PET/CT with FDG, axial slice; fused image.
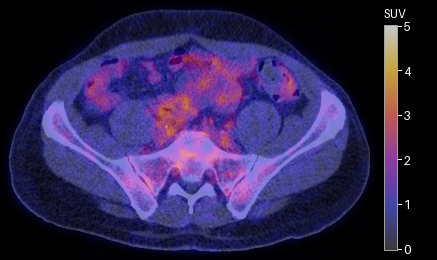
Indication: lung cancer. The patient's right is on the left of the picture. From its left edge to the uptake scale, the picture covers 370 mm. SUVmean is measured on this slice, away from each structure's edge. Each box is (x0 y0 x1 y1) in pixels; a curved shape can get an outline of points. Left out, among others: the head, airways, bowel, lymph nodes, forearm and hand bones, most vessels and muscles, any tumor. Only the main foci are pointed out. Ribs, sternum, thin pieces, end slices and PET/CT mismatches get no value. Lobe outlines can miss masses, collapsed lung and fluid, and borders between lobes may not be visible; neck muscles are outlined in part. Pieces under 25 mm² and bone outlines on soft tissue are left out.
Pelvis.
Left iliac artery at (225 125 235 134). Right iliac artery at (158 118 166 127). Left iliac vein (202 125 235 147): SUVmean 2.4. Right iliac vein at (155 128 166 142). Left deep back muscles, (196 197 226 227), SUVmean 0.9. Right deep back muscles, (156 195 186 225), SUVmean 0.7. Left gluteus maximus: (255 202 286 214). Right gluteus maximus at (96 202 130 218). Left gluteus medius, (264 132 344 199), SUVmean 0.7. The right gluteus medius is at (42 140 124 201), SUVmean 0.7. Left iliopsoas, (236 102 320 153), SUVmean 0.8. Right iliopsoas, (70 102 154 156), SUVmean 0.9. Left ilium, outline 322,89 334,94 343,106 340,130 331,139 290,159 267,180 244,218 233,216 227,207 231,191 253,170 259,155 270,158 281,154 313,127 321,108, SUVmean 1.4. Right ilium outline 58,98 63,102 67,121 88,145 114,160 130,155 127,158 130,167 157,203 147,218 139,216 127,192 109,171 45,133 42,118: SUVmean 1.4. Sacrum, (130 131 255 194) and outline 175,183 188,195 194,195 207,183 212,186 214,194 199,196 190,206 190,211 188,200 184,196 178,193 168,193 170,186, SUVmean 1.8.